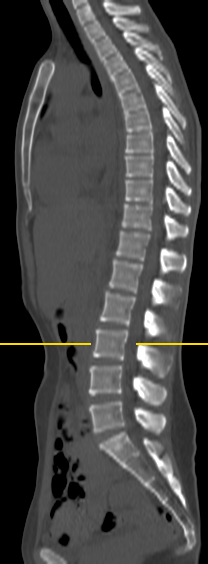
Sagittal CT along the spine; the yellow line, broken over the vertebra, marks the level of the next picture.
The line crosses the L3 vertebral body.
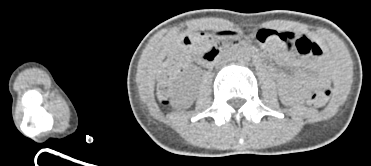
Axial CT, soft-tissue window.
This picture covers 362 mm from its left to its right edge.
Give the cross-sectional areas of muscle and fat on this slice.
Skeletal muscle: 80 cm², mean density 47 HU
Subcutaneous fat: 48 cm²
Visceral fat: 5 cm²